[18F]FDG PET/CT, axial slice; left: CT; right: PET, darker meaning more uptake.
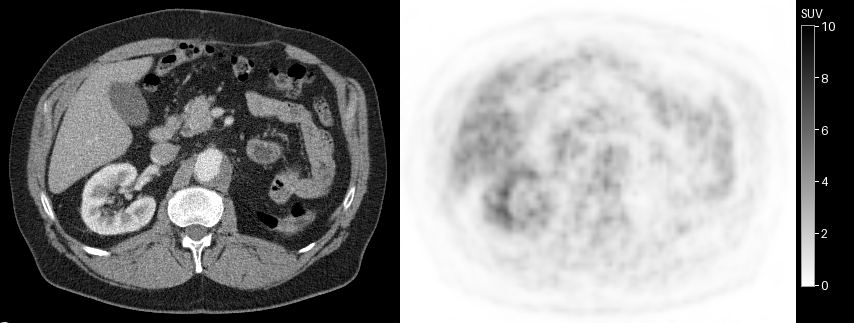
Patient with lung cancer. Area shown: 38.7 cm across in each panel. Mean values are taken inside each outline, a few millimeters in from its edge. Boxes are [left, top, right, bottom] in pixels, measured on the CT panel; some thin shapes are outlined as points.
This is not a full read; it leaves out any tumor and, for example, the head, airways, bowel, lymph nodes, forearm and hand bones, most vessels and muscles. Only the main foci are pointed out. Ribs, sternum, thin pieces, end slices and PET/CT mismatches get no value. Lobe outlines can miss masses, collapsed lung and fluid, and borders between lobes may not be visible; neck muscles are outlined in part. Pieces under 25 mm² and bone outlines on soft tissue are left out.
Abdomen.
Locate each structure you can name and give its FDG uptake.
Anatomy and uptake:
- Gallbladder: [109, 81, 148, 125]; SUVmean about 1.7, below the liver
- Right kidney: [81, 163, 154, 234]; SUVmean about 3.6, above the liver
- Liver: [49, 57, 151, 193]; SUVmean about 3.1
- Pancreas: [180, 95, 213, 134]; SUVmean about 2.2, below the liver
- Aorta: [194, 148, 231, 184]; SUVmean about 2.6, below the liver
- Inferior vena cava: [150, 143, 177, 164]; SUVmean about 2.9, similar to the liver
- Left deep back muscles: [204, 242, 290, 285]; SUVmean about 1.0
- Right deep back muscles: [95, 245, 191, 285]; SUVmean about 1.1
- Left psoas: [224, 206, 234, 230]
- Right psoas: [155, 209, 168, 231]
- Vertebra: [167, 188, 222, 227] and outline 207,237 209,237 209,244 200,251 200,271 197,271 194,252 191,248 184,247 184,238 199,242
- Right ribs: [41, 192, 52, 216] and [84, 246, 106, 254]
- Left ribs: [344, 186, 354, 207] and [300, 243, 314, 251]
On PET there is increased uptake at [94, 179, 112, 223] and [128, 172, 133, 177], in or next to the right kidney (highest among them: peak SUV 6.4 in this picture).